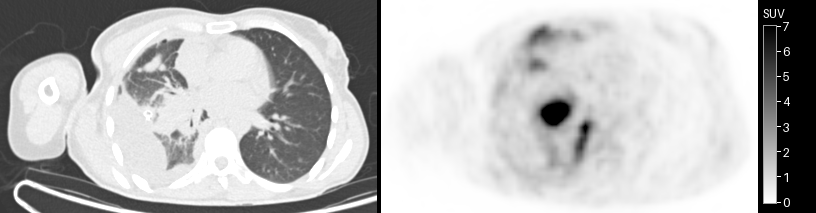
FDG PET/CT, transverse slice (lung window); left: CT; right: PET, darker meaning more uptake.
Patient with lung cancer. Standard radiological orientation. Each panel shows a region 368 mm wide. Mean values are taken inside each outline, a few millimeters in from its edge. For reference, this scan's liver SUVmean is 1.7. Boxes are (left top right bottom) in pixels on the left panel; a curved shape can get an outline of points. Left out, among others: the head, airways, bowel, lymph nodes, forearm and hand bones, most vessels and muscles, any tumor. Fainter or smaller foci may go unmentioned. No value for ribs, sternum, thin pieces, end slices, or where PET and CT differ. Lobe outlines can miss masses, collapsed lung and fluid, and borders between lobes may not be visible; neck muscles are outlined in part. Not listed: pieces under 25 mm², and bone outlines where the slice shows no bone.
Chest.
The left lower lobe is at (240 106 331 182), SUVmean 0.5, well below the liver. The right lower lobe is at (152 128 198 170) and (198 111 206 124) and (150 110 158 123) and (185 116 192 128). Right middle lobe, (123 65 186 107) and (116 88 122 101), SUVmean 1.2, below the liver. Left upper lobe (232 28 331 109): SUVmean 0.4, well below the liver. The right upper lobe is at (120 39 182 89). Myocardium at (241 63 266 92). Left atrium, (201 85 254 113), SUVmean 1.0, below the liver. Right atrium, (181 54 206 84), SUVmean 1.0, below the liver. The right ventricle is at (224 39 257 65), SUVmean 0.9, below the liver. Aorta, (229 116 249 135) and (209 62 226 79), SUVmean 1.1, below the liver. Left deep back muscles (227 177 257 196): SUVmean 0.6. Right deep back muscles, (187 177 219 193), SUVmean 0.8. Right humerus, (38 77 58 104), SUVmean 0.3. Left scapula at (320 140 351 177). Right scapula: (114 171 128 187). The sternum is at (206 21 235 32). Vertebrae (parts of two levels): (198 130 249 183) and (218 178 226 186). Right ribs: (124 33 156 65) and (106 88 112 104) and (107 119 112 135) and (113 145 122 164) and outline 203,154 206,162 193,180 176,188 169,188 171,184 188,174 197,165 and (133 176 151 192). The left ribs are at (273 23 300 45) and (324 76 331 93) and (332 108 337 121) and (327 130 334 147) and (236 155 242 166) and (307 160 322 181) and (248 172 292 191).
There is a focus of increased uptake in the chest, right of the midline, next to the right lower lobe and the right middle lobe (peak above SUV 7, the top of the scale), at (153 93 194 131). Focal uptake in the chest, right of the midline, next to the right lower lobe and the spine, at (191 118 213 164): peak above SUV 7, the top of the scale. A focus of increased uptake lies in the chest, right of the midline, next to the right upper lobe, at (144 25 179 49); peak SUV 5.0 in this picture. There is a focus of increased uptake at the edge of the right upper lobe (peak SUV 4.3 in this picture), at (146 55 165 71). There is a focus of increased uptake in the right lower lobe (peak SUV 2.9 in this picture), at (169 148 174 166).